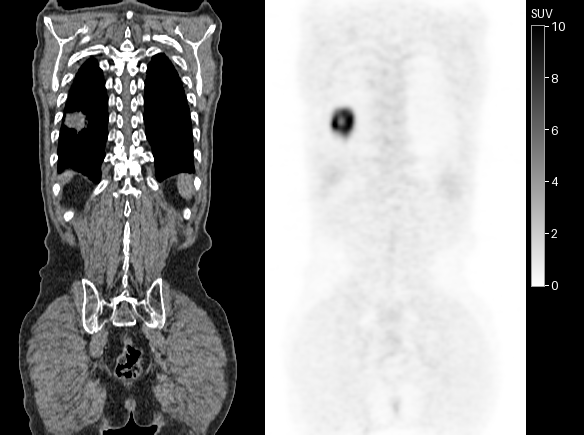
FDG PET/CT, coronal slice; CT on the left, PET in inverted gray scale on the right.
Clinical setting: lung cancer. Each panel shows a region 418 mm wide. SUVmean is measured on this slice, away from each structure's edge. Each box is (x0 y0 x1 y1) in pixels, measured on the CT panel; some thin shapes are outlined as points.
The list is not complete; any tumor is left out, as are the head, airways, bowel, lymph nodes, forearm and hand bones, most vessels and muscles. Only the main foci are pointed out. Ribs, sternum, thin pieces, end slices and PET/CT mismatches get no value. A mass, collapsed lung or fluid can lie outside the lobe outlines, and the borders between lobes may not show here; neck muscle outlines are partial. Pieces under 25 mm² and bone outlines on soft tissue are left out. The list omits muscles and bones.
The plane lies in the back part of the trunk.
On this slice:
- Liver: (61 172 70 181)
- Left lower lobe: (144 54 192 179); SUVmean 0.4
- Right lower lobe: (59 81 106 181); SUVmean 0.7
- Right upper lobe: (67 60 101 102); SUVmean 0.6
- Spleen: (177 174 192 198); SUVmean 1.6
Focal uptake in the right lung field, in or next to the right lower lobe, at (65 107 89 138): peak above SUV 10, the top of the scale.